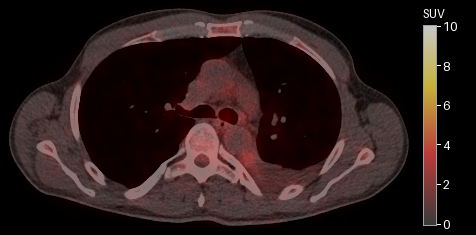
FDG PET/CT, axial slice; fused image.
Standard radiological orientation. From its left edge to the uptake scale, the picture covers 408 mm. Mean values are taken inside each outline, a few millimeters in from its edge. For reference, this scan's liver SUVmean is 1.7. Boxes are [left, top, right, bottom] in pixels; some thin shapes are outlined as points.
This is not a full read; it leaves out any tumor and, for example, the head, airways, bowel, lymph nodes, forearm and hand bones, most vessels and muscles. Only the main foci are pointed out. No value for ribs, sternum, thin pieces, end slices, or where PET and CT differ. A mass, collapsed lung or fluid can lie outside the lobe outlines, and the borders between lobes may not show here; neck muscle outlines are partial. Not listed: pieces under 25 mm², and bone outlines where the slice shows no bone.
Chest.
Right lower lobe [85, 131, 187, 187]: SUVmean 0.4, well below the liver. Left upper lobe [243, 37, 339, 167]: SUVmean 0.4, well below the liver. The right upper lobe is at [79, 37, 241, 142], SUVmean 0.4, well below the liver. Aorta [203, 60, 231, 90] and [223, 125, 253, 155]: SUVmean 1.1, below the liver. Pulmonary artery at [237, 85, 256, 112]. Left deep back muscles, [206, 177, 242, 207], SUVmean 0.6. Right deep back muscles [159, 176, 196, 206]: SUVmean 0.7. The left scapula is at outline 365,148 373,153 369,162 357,165 334,182 323,196 315,202 310,201 310,198 320,193 331,180 349,169. Right scapula at outline 42,141 50,141 53,144 61,162 84,187 93,191 93,195 82,190 54,157 37,148. Sternum: [205, 21, 242, 36]. Vertebrae (parts of two levels), [165, 123, 238, 182] and [199, 194, 204, 206], SUVmean 1.5. The right ribs are at [122, 31, 159, 47] and [71, 86, 79, 139] and [178, 147, 183, 154] and outline 166,161 165,170 147,192 134,198 126,195 132,188 142,185 and [86, 162, 105, 184]. Left ribs: [292, 39, 335, 82] and [320, 140, 342, 173] and outline 221,147 243,167 257,186 258,193 252,192 241,182 239,173 220,155 and [279, 185, 301, 199].
A focus of increased uptake lies in the chest, left of the midline, next to the aorta, at [244, 156, 251, 161]; peak SUV 2.7 in this picture.